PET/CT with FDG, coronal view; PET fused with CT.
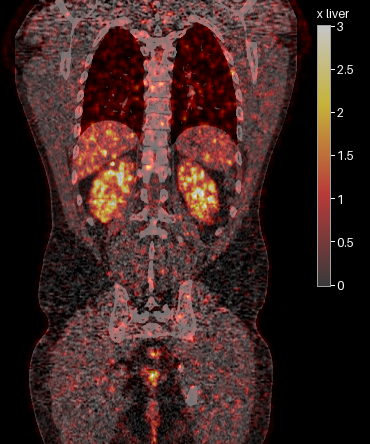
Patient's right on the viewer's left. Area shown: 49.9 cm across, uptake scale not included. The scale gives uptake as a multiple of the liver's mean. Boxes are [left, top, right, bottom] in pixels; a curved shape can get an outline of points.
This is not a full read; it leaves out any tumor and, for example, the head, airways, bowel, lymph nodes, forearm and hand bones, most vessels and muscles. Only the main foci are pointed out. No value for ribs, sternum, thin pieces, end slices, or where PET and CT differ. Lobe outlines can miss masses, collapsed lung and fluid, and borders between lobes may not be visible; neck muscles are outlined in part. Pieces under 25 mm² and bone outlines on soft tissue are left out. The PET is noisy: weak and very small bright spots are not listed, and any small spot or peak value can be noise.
The plane lies in the back part of the trunk.
Left kidney, [178, 158, 217, 225], mean uptake 1.7 times the liver's. The right kidney is at [89, 155, 132, 222], mean uptake 1.8 times the liver's. Liver, [76, 122, 137, 179], mean uptake on this slice 1.0 times the whole liver's mean. The left lower lobe is at [171, 48, 237, 143], mean uptake 0.4 times the liver's. The right lower lobe is at [80, 60, 143, 137], mean uptake 0.4 times the liver's. The left upper lobe is at [177, 25, 231, 81], mean uptake 0.5 times the liver's. Right upper lobe [91, 28, 141, 68]: mean uptake 0.3 times the liver's. Spleen [175, 126, 234, 170]: mean uptake 0.8 times the liver's. Left deep back muscles, [155, 239, 194, 292] and [160, 0, 180, 30], mean uptake 0.3 times the liver's. Right deep back muscles [110, 230, 147, 304] and [134, 0, 154, 33]: mean uptake 0.3 times the liver's. The left gluteus maximus is at [197, 309, 252, 443], mean uptake 0.3 times the liver's. Right gluteus maximus [51, 308, 111, 443]: mean uptake 0.2 times the liver's. The left gluteus medius is at [192, 283, 218, 329], mean uptake 0.3 times the liver's. Right gluteus medius [93, 287, 112, 329]: mean uptake 0.2 times the liver's. The left ilium is at [175, 278, 195, 339], mean uptake 0.4 times the liver's. Left ischium: [185, 384, 196, 406]. Left hip bone at [179, 365, 182, 373]. The right ilium is at [108, 283, 126, 342], mean uptake 0.4 times the liver's. Right ischium at [110, 399, 114, 402]. Sacrum, [121, 308, 164, 339] and [155, 305, 180, 337], mean uptake 0.3 times the liver's. The left scapula is at outline 246,0 256,0 251,7 251,8 250,8 248,10 248,11 247,11 245,13 245,14 243,15 243,22 245,26 245,31 246,32 246,39 248,41 250,41 251,42 254,41 256,44 256,56 257,57 257,63 256,64 256,77 255,78 254,83 253,83 252,81 252,73 250,71 249,62 247,59 247,54 246,53 246,34 244,30 244,26 243,25 243,23 240,20 238,16 236,15 234,12 231,11 230,9 227,9 225,8 224,6 222,6 220,5 220,4 218,2 218,1 219,1 219,2 223,4 224,6 226,6 228,7 229,9 238,9 239,7 243,5 243,4, mean uptake 0.3 times the liver's. Right scapula, outline 56,0 61,0 67,11 74,18 82,18 95,6 87,17 76,23 72,31 71,40 71,23 58,9 55,3 and [60, 42, 70, 80], mean uptake 0.2 times the liver's. The vertebrae (parts of 17 levels) are at [154, 1, 158, 6] and [155, 13, 158, 20] and [154, 26, 161, 36] and [140, 31, 174, 47] and [160, 45, 170, 63] and [147, 47, 156, 63] and [146, 64, 168, 80] and [145, 82, 168, 97] and [145, 98, 170, 113] and [143, 114, 168, 128] and [143, 130, 167, 144] and [141, 148, 167, 163] and [141, 166, 167, 182] and [141, 189, 146, 200] and [160, 189, 167, 200] and [130, 208, 173, 236] and [162, 230, 166, 238] and [139, 232, 142, 238] and [177, 236, 181, 241] and [149, 242, 153, 257] and [148, 261, 153, 277] and [148, 280, 153, 294], mean uptake 0.5 times the liver's. Right ribs at [115, 18, 128, 25] and [93, 28, 105, 46] and [131, 29, 139, 39] and [140, 47, 148, 56] and [85, 54, 91, 66] and [143, 62, 148, 69] and [80, 72, 86, 83] and [144, 79, 146, 84] and [77, 91, 82, 100] and [75, 107, 81, 118] and [74, 125, 79, 137] and [73, 145, 76, 159] and [138, 170, 140, 175] and [71, 171, 75, 184] and [77, 195, 81, 204] and [86, 218, 92, 225]. The left ribs are at outline 191,15 199,16 212,23 217,28 223,41 203,22 189,21 188,18 and [175, 31, 184, 37] and [169, 47, 174, 56] and [225, 51, 232, 63] and [168, 62, 172, 71] and [232, 73, 238, 84] and [236, 89, 241, 100] and [236, 107, 242, 119] and [236, 126, 241, 140] and [236, 152, 241, 165] and [236, 180, 240, 192] and [230, 208, 235, 217] and [216, 229, 221, 235].
On PET there is increased uptake at [190, 183, 205, 200], [191, 167, 196, 182] and [206, 196, 213, 201], in or next to the left kidney (brightest of these: peak over 3 x liver, where the scale ends). On PET there is increased uptake at [93, 180, 107, 206], [104, 163, 127, 191] and [107, 199, 116, 207], in or next to the right kidney (brightest of these: peak over 3 x liver, where the scale ends).
There is also increased uptake at [150, 371, 157, 379] (peak uptake 2.9 times the liver's mean), outside the named organs.